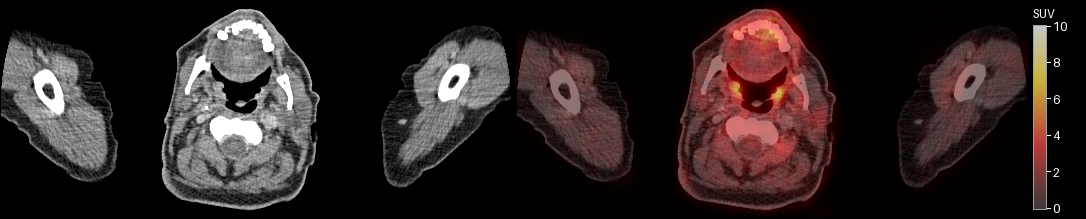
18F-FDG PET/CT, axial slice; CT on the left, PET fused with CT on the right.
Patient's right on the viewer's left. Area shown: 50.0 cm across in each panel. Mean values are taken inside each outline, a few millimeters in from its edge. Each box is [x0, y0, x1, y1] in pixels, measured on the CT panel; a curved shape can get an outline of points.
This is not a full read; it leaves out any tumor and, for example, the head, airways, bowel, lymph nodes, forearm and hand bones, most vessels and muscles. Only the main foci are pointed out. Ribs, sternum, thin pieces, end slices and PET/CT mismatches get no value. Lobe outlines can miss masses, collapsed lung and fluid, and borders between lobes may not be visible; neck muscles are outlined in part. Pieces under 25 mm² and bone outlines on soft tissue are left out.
Level of the upper cervical spine.
On this slice:
Left humerus: [438, 63, 469, 101]; SUVmean about 0.8
Right humerus: [34, 69, 64, 114]; SUVmean about 0.7
Cervical vertebrae (parts of two levels): [211, 116, 259, 140] and [255, 130, 260, 143]; SUVmean about 2.6
There is a focus of increased uptake at the level of the upper neck, left of the midline, in front of the spine (peak SUV 6.6 in this picture), at [254, 74, 281, 107]. Focal uptake at the level of the upper neck, right of the midline, in front of the spine, at [209, 61, 228, 105]: peak SUV 6.2 in this picture. Increased uptake at the level of the upper neck, over 4 cm in front of the spine, near the midline covers [213, 12, 282, 55] (peak SUV 5.1 in this picture). There is a focus of increased uptake at the level of the upper neck, left of the midline, behind the spine (peak SUV 3.6 in this picture), at [259, 139, 273, 154]. There is a focus of increased uptake at the level of the upper neck, near the midline, next to the spine (peak SUV 3.2 in this picture), at [224, 107, 231, 119]. There is a focus of increased uptake at the level of the upper neck, near the midline, in front of the spine (peak SUV 3.1 in this picture), at [233, 75, 240, 78].